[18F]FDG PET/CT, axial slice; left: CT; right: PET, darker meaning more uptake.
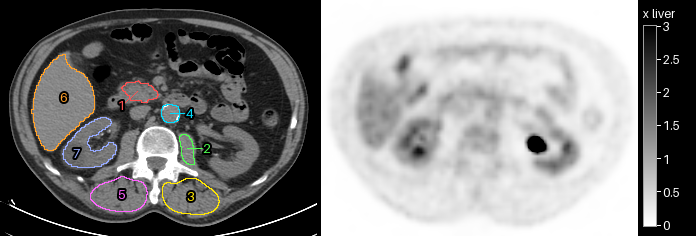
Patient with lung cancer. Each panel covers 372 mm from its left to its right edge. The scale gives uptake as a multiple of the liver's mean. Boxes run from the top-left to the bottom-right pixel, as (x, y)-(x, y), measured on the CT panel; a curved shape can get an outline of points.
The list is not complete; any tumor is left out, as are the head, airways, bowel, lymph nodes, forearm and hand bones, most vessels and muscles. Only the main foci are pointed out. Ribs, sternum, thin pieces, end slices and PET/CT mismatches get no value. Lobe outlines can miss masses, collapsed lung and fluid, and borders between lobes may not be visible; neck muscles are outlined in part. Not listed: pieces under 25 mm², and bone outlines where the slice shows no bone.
The slice passes through the abdomen.
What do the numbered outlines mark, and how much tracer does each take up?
1: pancreas, mean uptake 0.9 times the liver's
2: left psoas, mean uptake 0.3 times the liver's
3: left deep back muscles, mean uptake 0.3 times the liver's
4: aorta, mean uptake 1.0 times the liver's
5: right deep back muscles, mean uptake 0.3 times the liver's
6: liver, here 1.1 times the whole liver's mean
7: right kidney, mean uptake 1.4 times the liver's
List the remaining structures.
Left kidney: (208, 126)-(258, 177); mean uptake 1.4 times the liver's
Inferior vena cava: (130, 105)-(149, 118)
Right psoas: (120, 132)-(134, 161); mean uptake 0.3 times the liver's
Vertebrae (parts of two levels): outline (151, 127) (162, 127) (173, 133) (177, 144) (176, 161) (196, 172) (196, 175) (179, 172) (173, 181) (166, 167) (168, 159) (160, 155) (148, 155) (145, 158) (146, 164) (137, 177) (133, 177) (133, 169) (130, 167) (117, 170) (118, 167) (139, 158) (139, 138) and outline (145, 167) (151, 172) (153, 180) (157, 179) (159, 173) (165, 169) (169, 174) (169, 178) (163, 177) (157, 181) (156, 202) (152, 202) (150, 198) (153, 181) (141, 176); mean uptake 0.9 times the liver's
Right rib: (44, 163)-(58, 175)
Left rib: (253, 176)-(266, 185)
Increased uptake in or close to the left kidney lies at (206, 135)-(225, 153) and (243, 144)-(248, 150); highest among them: peak over 3 x liver, where the scale ends. Increased uptake in or close to the right kidney lies at (85, 137)-(87, 144) and (91, 146)-(103, 156); highest among them: peak uptake 2.8 times the liver's mean.
There is also increased uptake at (80, 62)-(83, 67) (peak uptake 2.1 times the liver's mean).